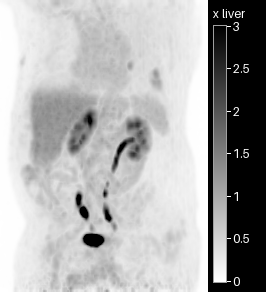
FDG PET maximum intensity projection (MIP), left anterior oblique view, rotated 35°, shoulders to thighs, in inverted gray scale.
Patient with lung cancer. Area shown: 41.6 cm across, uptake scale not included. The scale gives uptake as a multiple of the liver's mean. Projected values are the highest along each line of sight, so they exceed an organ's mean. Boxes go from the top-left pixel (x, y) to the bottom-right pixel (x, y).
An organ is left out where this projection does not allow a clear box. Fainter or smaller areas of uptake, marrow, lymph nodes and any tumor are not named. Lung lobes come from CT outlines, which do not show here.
Heart, (64, 54) to (132, 100), up to 0.9 x liver. Liver (25, 85) to (101, 172): around 1.1 on the scale as projected. Spleen (126, 92) to (168, 142): around 0.7 on the scale as projected. Right kidney, (62, 106) to (101, 160), peak above the display maximum of 3 x liver. Left kidney, (114, 111) to (150, 165), peak above the display maximum of 3 x liver. Bladder, (77, 231) to (111, 250), peak above the display maximum of 3 x liver.
Further increased uptake at (75, 191) to (89, 220) and (103, 206) to (113, 222) (brightest of these: peak above the display maximum of 3 x liver) lies outside the named organs, though on this projection it may overlap them.